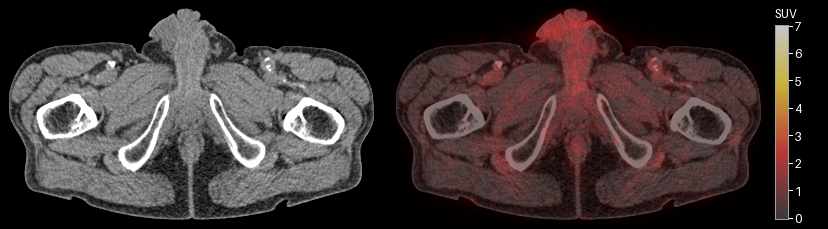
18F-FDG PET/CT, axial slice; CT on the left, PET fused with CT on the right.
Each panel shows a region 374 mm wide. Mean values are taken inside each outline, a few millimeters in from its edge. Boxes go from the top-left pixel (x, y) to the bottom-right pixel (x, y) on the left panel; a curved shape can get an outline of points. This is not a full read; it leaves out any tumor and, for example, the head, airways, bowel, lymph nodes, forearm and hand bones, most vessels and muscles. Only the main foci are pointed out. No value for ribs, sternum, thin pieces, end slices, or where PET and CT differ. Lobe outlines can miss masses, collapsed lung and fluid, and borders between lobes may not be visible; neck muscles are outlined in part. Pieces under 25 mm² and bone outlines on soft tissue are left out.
Pelvis.
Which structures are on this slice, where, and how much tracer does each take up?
Left gluteus maximus, (211, 153) to (347, 203), SUVmean 0.5. Right gluteus maximus (37, 152) to (171, 203): SUVmean 0.5. Left iliopsoas: (286, 93) to (298, 102). Right iliopsoas at (86, 90) to (96, 102). The left inferior pubic (ischiopubic) ramus and ischium are at outline (211, 93) (221, 101) (230, 122) (246, 137) (264, 146) (264, 156) (257, 165) (243, 165) (234, 156) (209, 105), SUVmean 0.5. Right inferior pubic (ischiopubic) ramus and ischium outline (166, 95) (167, 112) (150, 154) (136, 169) (126, 168) (118, 157) (118, 150) (142, 136) (154, 117) (158, 101): SUVmean 0.5. Left femur, (283, 97) to (344, 144), SUVmean 0.3. The right femur is at (36, 94) to (97, 138), SUVmean 0.3.